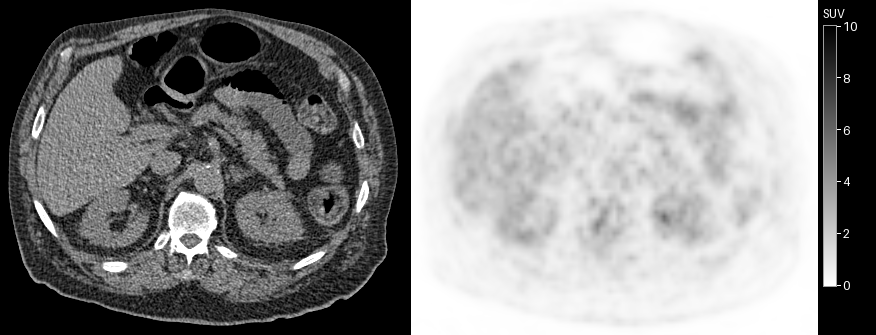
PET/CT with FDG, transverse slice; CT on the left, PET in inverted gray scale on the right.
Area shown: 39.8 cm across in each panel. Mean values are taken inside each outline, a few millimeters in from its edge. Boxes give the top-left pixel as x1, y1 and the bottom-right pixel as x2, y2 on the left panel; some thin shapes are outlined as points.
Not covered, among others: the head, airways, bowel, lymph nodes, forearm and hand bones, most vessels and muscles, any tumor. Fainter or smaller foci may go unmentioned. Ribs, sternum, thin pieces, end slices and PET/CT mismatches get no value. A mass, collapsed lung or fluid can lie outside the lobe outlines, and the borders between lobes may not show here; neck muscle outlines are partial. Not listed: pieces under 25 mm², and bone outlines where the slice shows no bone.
The slice passes through the abdomen.
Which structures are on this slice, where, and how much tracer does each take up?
The left adrenal gland is at x1=230 y1=165 x2=251 y2=182. The right adrenal gland is at x1=142 y1=175 x2=149 y2=181. Left kidney x1=235 y1=191 x2=303 y2=242: SUVmean about 2.7. Right kidney, x1=81 y1=189 x2=147 y2=247, SUVmean about 2.8. Liver, x1=36 y1=55 x2=164 y2=214, SUVmean about 2.3. Pancreas outline 210,103 214,103 219,111 226,112 228,117 234,115 246,122 245,129 261,135 266,150 274,157 272,162 283,179 283,188 255,168 253,170 244,158 241,142 221,122 212,119 197,125 188,122 195,109: SUVmean about 2.1. Stomach x1=196 y1=22 x2=261 y2=64 and x1=161 y1=54 x2=207 y2=107: SUVmean about 0.3. Aorta, x1=193 y1=165 x2=221 y2=193, SUVmean about 2.0. Inferior vena cava, x1=150 y1=151 x2=180 y2=174, SUVmean about 1.4. Portal and splenic vein x1=125 y1=123 x2=183 y2=139 and x1=213 y1=126 x2=238 y2=148: SUVmean about 1.5. Left deep back muscles x1=195 y1=256 x2=274 y2=298: SUVmean about 0.8. The right deep back muscles are at x1=113 y1=254 x2=183 y2=290, SUVmean about 0.8. The vertebra is at x1=168 y1=195 x2=213 y2=264, SUVmean about 2.5. Right ribs at x1=33 y1=106 x2=44 y2=136 and x1=35 y1=200 x2=55 y2=235 and x1=154 y1=234 x2=168 y2=248 and x1=102 y1=262 x2=124 y2=270. The left ribs are at x1=353 y1=122 x2=363 y2=147 and x1=358 y1=180 x2=368 y2=210 and x1=218 y1=247 x2=237 y2=257 and x1=295 y1=251 x2=324 y2=267.
On PET there is increased uptake at x1=248 y1=212 x2=258 y2=223, in or next to the left kidney (peak SUV 5.8 in this picture).